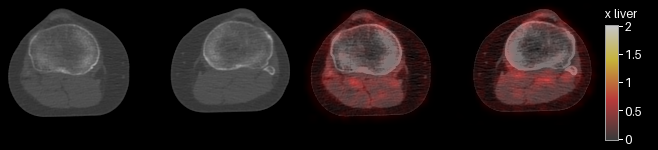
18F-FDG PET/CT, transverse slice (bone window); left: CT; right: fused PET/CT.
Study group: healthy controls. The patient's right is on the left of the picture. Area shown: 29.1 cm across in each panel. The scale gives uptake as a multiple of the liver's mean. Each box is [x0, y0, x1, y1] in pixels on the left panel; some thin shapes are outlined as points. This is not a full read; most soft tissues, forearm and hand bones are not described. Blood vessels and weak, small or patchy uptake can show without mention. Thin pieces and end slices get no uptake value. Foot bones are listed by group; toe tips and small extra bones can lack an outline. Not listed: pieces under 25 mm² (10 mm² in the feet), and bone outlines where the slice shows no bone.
Knee region.
Outlined structures:
- Left fibula: [262, 64, 274, 74]
- Left tibia: [203, 21, 272, 70]; mean uptake 0.1 times the liver's
- Right tibia: [29, 24, 99, 75]; mean uptake 0.1 times the liver's